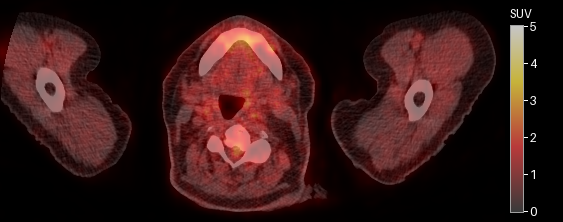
18F-FDG PET/CT, transverse slice; fused image.
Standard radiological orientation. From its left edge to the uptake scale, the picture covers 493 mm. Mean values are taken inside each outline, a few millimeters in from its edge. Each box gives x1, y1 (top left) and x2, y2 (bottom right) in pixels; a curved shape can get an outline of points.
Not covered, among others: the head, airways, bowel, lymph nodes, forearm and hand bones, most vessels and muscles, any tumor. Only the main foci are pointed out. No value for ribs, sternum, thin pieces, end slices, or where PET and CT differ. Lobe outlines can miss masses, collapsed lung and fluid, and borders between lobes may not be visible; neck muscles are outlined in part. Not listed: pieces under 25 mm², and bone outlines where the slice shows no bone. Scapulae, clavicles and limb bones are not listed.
Level of the middle cervical spine.
[{"structure": "cervical vertebrae (parts of two levels)", "location": "x1=226 y1=126 x2=249 y2=146 and x1=261 y1=132 x2=266 y2=137 and outline 212,136 217,138 221,151 232,164 240,161 256,141 268,144 271,151 264,162 244,160 232,166 220,152 207,148 and x1=241 y1=143 x2=248 y2=149", "uptake": "SUVmean about 1.7"}]
There is a focus of increased uptake at the level of the middle of the neck, over 4 cm in front of the spine, near the midline (peak SUV 3.0 in this picture), at x1=243 y1=37 x2=251 y2=44.